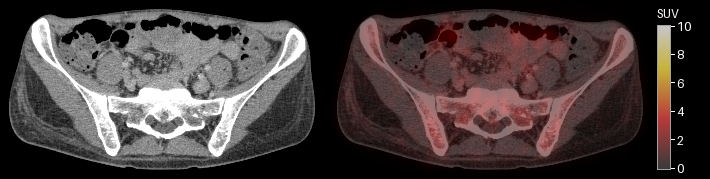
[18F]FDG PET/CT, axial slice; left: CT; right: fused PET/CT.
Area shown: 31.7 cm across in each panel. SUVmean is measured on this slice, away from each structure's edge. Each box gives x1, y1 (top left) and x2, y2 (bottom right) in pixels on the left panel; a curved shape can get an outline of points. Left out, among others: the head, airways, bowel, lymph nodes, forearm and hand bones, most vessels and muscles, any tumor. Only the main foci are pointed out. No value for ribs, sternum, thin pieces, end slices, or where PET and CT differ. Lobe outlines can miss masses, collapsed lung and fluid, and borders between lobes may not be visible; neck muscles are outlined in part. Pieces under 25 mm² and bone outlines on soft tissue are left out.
The slice passes through the pelvis.
Left iliac vein at x1=194 y1=78 x2=210 y2=92. Right iliac vein at x1=123 y1=70 x2=130 y2=80. Left deep back muscles x1=166 y1=136 x2=204 y2=157: SUVmean 0.6. Right deep back muscles, x1=123 y1=135 x2=158 y2=155, SUVmean 0.6. The right gluteus maximus is at x1=74 y1=122 x2=98 y2=141. The left gluteus medius is at outline 300,58 302,67 296,77 282,88 244,134 234,135 235,124 249,99 266,82, SUVmean 0.6. Right gluteus medius, outline 29,52 61,76 84,102 93,118 93,131 77,123 52,98 29,63, SUVmean 0.6. Left psoas, x1=206 y1=58 x2=230 y2=86, SUVmean 0.7. The left iliacus is at outline 276,56 278,58 273,66 255,83 236,94 226,92 235,84 251,78. The right iliopsoas is at x1=65 y1=53 x2=125 y2=92, SUVmean 0.7. The left ilium is at outline 292,27 304,38 301,54 256,88 239,108 221,154 212,154 208,144 222,118 225,99 248,90 277,63 285,46 286,33, SUVmean 1.6. The right ilium is at outline 40,18 47,18 51,47 65,71 91,92 105,95 108,117 116,128 119,141 116,154 106,152 82,93 35,46 32,25, SUVmean 1.6. Sacrum, x1=108 y1=87 x2=224 y2=138, SUVmean 1.6.